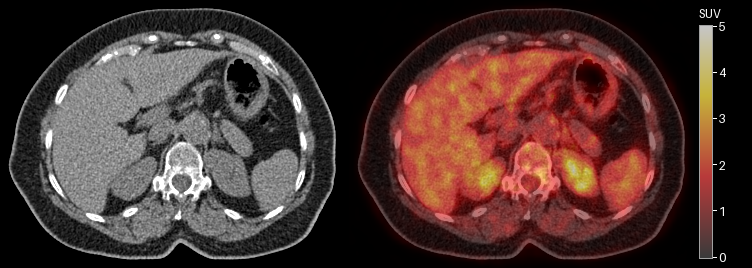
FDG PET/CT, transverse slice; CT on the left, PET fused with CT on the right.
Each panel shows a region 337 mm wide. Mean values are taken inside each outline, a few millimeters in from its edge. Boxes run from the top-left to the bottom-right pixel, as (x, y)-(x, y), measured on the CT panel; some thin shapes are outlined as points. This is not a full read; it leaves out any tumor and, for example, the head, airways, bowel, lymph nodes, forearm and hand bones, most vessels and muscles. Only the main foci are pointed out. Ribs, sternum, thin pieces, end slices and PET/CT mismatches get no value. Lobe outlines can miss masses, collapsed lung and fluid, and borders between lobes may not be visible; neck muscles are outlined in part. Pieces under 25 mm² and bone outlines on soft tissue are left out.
The slice passes through the abdomen.
[{"structure": "left adrenal gland", "location": "(213, 129)-(223, 141)"}, {"structure": "right adrenal gland", "location": "(151, 141)-(161, 145)"}, {"structure": "left kidney", "location": "(210, 150)-(249, 195)", "uptake": "SUVmean about 3.1"}, {"structure": "right kidney", "location": "(111, 156)-(157, 200)", "uptake": "SUVmean about 2.8"}, {"structure": "liver", "location": "(53, 49)-(227, 212)", "uptake": "SUVmean about 2.2"}, {"structure": "pancreas", "location": "(221, 119)-(252, 155)", "uptake": "SUVmean about 1.5"}, {"structure": "spleen", "location": "(251, 149)-(297, 209)", "uptake": "SUVmean about 2.1"}, {"structure": "stomach", "location": "(224, 56)-(267, 118)", "uptake": "SUVmean about 1.0"}, {"structure": "aorta", "location": "(181, 115)-(210, 143)", "uptake": "SUVmean about 1.5"}, {"structure": "inferior vena cava", "location": "(148, 119)-(174, 140)", "uptake": "SUVmean about 1.5"}, {"structure": "portal and splenic vein", "location": "(142, 107)-(164, 123)"}, {"structure": "left deep back muscles", "location": "(185, 203)-(247, 237)", "uptake": "SUVmean about 0.9"}, {"structure": "right deep back muscles", "location": "(115, 201)-(174, 238)", "uptake": "SUVmean about 1.0"}, {"structure": "vertebrae (parts of two levels)", "location": "(162, 142)-(203, 198) and (175, 212)-(180, 218)", "uptake": "SUVmean about 2.1"}, {"structure": "right ribs", "location": "(101, 55)-(109, 60) and (56, 84)-(67, 101) and (45, 130)-(50, 146) and (50, 173)-(63, 195) and (154, 181)-(157, 189) and (122, 209)-(137, 215) and (85, 213)-(103, 220)"}, {"structure": "left ribs", "location": "(293, 93)-(300, 111) and (301, 132)-(306, 148) and (296, 170)-(304, 188) and (265, 206)-(283, 217) and (225, 210)-(241, 218)"}]
Increased uptake in or close to the left kidney lies at (220, 162)-(226, 174); peak SUV 4.8 in this picture.